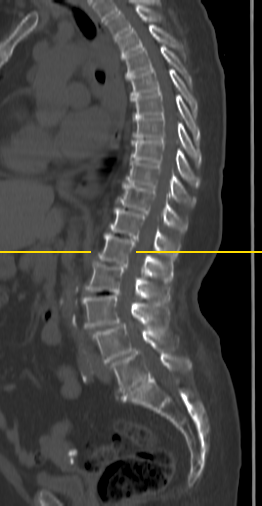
Sagittal CT along the spine; the yellow line, broken over the vertebra, marks the level of the next picture.
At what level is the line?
The line runs through the body of L1.
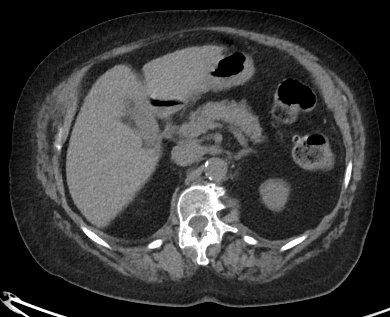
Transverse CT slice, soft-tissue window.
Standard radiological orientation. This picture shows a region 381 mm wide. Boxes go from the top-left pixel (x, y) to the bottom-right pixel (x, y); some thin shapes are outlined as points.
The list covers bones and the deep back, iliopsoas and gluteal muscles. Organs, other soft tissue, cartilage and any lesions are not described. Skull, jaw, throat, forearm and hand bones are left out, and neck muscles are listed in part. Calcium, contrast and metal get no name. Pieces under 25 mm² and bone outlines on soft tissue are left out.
Part of T12: (186, 233) to (214, 264). L1 vertebra at (177, 185) to (236, 247). Left 10th rib at (345, 163) to (351, 186). Left 11th rib: (281, 237) to (304, 250). Left 12th rib at (244, 237) to (255, 243). Right 11th rib: (82, 228) to (108, 247). Right 12th rib: (149, 240) to (161, 247). Left deep back muscles at (210, 238) to (272, 276). Right deep back muscles: (127, 245) to (194, 277).